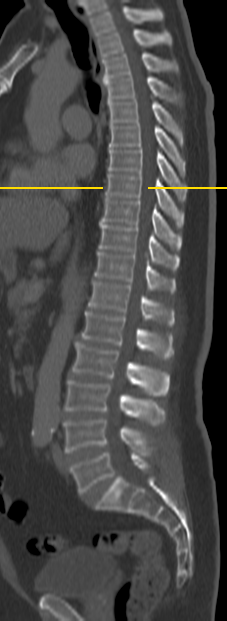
The yellow line on this side view shows where the following axial slice lies.
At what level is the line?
The line crosses the T8 vertebral body.
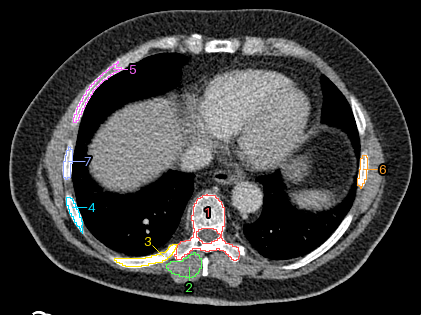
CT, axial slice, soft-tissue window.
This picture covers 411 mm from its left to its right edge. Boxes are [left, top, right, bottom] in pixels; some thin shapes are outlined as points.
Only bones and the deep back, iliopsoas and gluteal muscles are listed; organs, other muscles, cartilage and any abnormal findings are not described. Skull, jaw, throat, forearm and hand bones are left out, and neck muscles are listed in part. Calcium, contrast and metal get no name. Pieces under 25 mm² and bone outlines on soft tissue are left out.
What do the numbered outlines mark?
1: T8 vertebra
2: right deep back muscles
3: right 8th rib
4: right 7th rib
5: right 5th rib
6: left 7th rib
7: right 6th rib
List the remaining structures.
Part of T7: [203, 258, 207, 274]
Left 6th rib: [351, 100, 364, 133]
Left 8th rib: outline 348,217 350,220 346,229 327,250 304,265 283,268 298,263 326,243 and [238, 247, 244, 255]
Sternum: [206, 41, 234, 51]
Left deep back muscles: [210, 254, 253, 279]